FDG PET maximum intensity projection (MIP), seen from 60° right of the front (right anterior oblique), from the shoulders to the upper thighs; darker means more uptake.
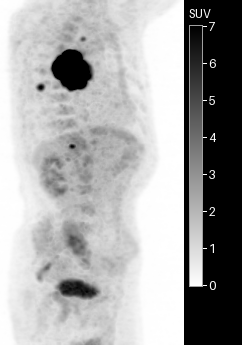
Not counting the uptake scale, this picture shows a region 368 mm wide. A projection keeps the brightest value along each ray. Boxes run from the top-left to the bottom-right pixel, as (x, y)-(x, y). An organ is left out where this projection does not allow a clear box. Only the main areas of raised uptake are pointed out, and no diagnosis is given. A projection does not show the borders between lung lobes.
[{"structure": "right kidney", "location": "(35, 146)-(74, 200)", "uptake": "peak SUV 4.3 in this picture"}, {"structure": "urinary bladder", "location": "(53, 277)-(104, 305)", "uptake": "peak above SUV 7, the top of the scale"}]
An area of increased uptake lies in the chest, right of the midline, covering (49, 47)-(94, 92); peak above SUV 7, the top of the scale. Focal uptake in the chest, right of the midline, at (35, 82)-(45, 92): peak above SUV 7, the top of the scale. Focal uptake over the right adrenal gland, at (68, 143)-(75, 148): peak above SUV 7, the top of the scale. Focal uptake in the chest, near the midline, at (79, 35)-(86, 42): peak SUV 4.9 in this picture.
Further increased uptake at (67, 235)-(81, 248) (peak SUV 5.0 in this picture) lies outside the named organs, though on this projection it may overlap them.